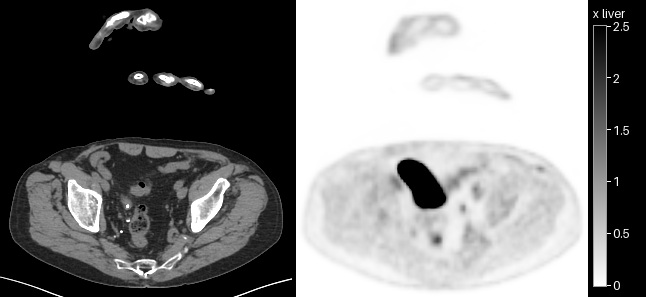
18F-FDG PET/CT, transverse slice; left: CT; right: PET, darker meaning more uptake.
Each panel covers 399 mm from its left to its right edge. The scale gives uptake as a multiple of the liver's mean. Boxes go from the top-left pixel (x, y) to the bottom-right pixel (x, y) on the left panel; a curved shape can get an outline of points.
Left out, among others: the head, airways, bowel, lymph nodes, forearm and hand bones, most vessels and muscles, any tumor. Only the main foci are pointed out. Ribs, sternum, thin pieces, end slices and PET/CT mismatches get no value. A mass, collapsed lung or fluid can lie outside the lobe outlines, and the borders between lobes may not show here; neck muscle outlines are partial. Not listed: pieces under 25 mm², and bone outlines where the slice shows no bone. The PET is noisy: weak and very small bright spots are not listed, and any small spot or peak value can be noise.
Pelvic level.
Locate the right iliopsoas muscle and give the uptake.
At (61, 164) to (98, 189); about 0.6 x liver.
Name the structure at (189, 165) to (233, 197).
Left iliopsoas muscle, about 0.5 x liver.
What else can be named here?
Left gluteus maximus: outline (242, 232) (248, 234) (248, 239) (235, 251) (184, 274) (175, 273) (175, 267) (194, 255) (200, 248); about 0.3 x liver
Sacrum: outline (178, 254) (180, 257) (172, 267) (157, 268) (146, 277) (130, 268) (119, 268) (116, 262) (116, 259) (128, 263) (152, 259) (158, 267); about 0.4 x liver
Left external iliac artery: (175, 179) to (185, 187)
Right gluteus maximus: outline (33, 221) (66, 239) (96, 248) (112, 260) (117, 273) (109, 274) (81, 259) (42, 244) (31, 233); about 0.3 x liver
Left gluteus minimus: outline (235, 183) (245, 185) (238, 192) (231, 209) (218, 221) (213, 222) (224, 205) (227, 191); about 0.3 x liver
Left iliac bone: (191, 178) to (228, 231); about 0.6 x liver
Right iliac bone and acetabulum: (67, 179) to (101, 231); about 0.6 x liver
Right gluteus minimus: outline (53, 183) (59, 185) (63, 204) (78, 227) (67, 223) (56, 208) (51, 194); about 0.4 x liver
Right gluteus medius: (29, 187) to (66, 232) and (80, 236) to (86, 240); about 0.5 x liver
Right external iliac or femoral artery: (90, 171) to (99, 179)
Left external iliac vein: (176, 186) to (187, 198)
Right external iliac vein: (99, 178) to (109, 190)
Left gluteus medius: outline (250, 184) (258, 185) (263, 191) (263, 202) (253, 221) (245, 228) (200, 242) (200, 237) (204, 233) (229, 215) (241, 197) (242, 190); about 0.5 x liver
There is increased uptake at (101, 160) to (149, 208) (peak above the display maximum of 2.5 x liver).